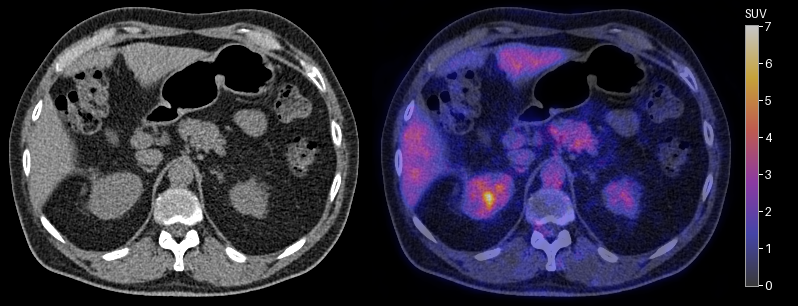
[18F]FDG PET/CT, transverse slice; left: CT; right: fused PET/CT.
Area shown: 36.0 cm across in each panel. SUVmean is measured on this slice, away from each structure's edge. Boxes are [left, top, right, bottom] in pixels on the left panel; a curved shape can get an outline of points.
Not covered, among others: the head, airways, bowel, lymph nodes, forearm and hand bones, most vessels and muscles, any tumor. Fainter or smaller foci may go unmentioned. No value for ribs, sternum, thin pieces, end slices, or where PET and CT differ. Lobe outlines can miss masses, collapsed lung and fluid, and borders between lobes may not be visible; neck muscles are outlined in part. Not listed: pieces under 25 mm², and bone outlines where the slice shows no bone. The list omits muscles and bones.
The slice passes through the abdomen.
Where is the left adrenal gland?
At [211, 169, 222, 180].
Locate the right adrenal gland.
At [137, 163, 155, 171].
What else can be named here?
Aorta: [168, 160, 193, 185]; SUVmean 2.2
Pancreas: [179, 118, 224, 150]; SUVmean 2.4
Left kidney: [229, 178, 267, 217]
Liver: [29, 97, 74, 200] and [71, 43, 207, 85]; SUVmean 2.5
Portal and splenic vein: [131, 132, 153, 146] and [214, 146, 224, 154]; SUVmean 1.5
Inferior vena cava: [136, 149, 162, 165]; SUVmean 1.7
Right kidney: [88, 172, 142, 219]; SUVmean 3.1
Stomach: [152, 43, 273, 120]; SUVmean 0.1
Increased uptake in or close to the right kidney lies at [111, 192, 121, 207]; peak above SUV 7, the top of the scale.